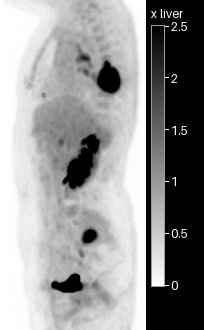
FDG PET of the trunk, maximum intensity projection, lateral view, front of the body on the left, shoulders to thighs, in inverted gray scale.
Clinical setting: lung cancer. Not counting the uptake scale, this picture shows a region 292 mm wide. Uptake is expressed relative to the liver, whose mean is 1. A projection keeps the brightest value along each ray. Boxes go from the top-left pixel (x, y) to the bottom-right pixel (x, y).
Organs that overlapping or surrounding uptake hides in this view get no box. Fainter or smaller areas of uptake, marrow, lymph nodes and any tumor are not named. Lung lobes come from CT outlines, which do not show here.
Heart (37, 62) to (94, 113): peak uptake 1.1 times the liver's mean. Liver (28, 95) to (111, 183): projected value about 1.1 x the liver's mean. The urinary bladder is at (50, 272) to (83, 293), peak over 2.5 x liver, where the scale ends. Kidney region (59, 129) to (104, 195): peak over 2.5 x liver, where the scale ends.
An area of increased uptake lies at the level of the chest, covering (91, 59) to (122, 95); peak over 2.5 x liver, where the scale ends. A focus of increased uptake lies at the level of the pelvis, at (82, 229) to (97, 243); peak over 2.5 x liver, where the scale ends. There is a focus of increased uptake at the level of the chest (peak uptake 2.3 times the liver's mean), at (76, 52) to (90, 63). A focus of increased uptake lies at the level of the chest, at (82, 67) to (90, 75); peak uptake 1.8 times the liver's mean.